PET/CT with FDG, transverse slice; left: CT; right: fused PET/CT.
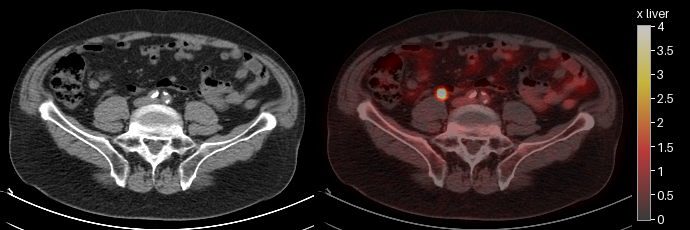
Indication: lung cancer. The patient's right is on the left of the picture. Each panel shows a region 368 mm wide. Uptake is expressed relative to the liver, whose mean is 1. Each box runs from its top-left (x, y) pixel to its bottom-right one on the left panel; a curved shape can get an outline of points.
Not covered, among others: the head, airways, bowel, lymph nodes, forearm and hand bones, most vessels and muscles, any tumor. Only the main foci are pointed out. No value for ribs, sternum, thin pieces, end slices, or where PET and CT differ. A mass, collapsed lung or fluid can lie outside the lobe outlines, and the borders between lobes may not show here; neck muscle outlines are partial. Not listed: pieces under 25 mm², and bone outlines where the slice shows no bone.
The slice passes through the pelvis.
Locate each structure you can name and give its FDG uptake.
| Structure | Location | Uptake |
|---|---|---|
| left common iliac artery | (161, 93) to (171, 103) | - |
| right common iliac artery | (149, 90) to (157, 98) | - |
| left common iliac vein | (148, 99) to (159, 102) | - |
| right common iliac vein | (134, 98) to (146, 106) | - |
| left deep back muscles | (158, 163) to (177, 192) | mean uptake 0.3 times the liver's |
| right deep back muscles | (128, 160) to (149, 190) | mean uptake 0.3 times the liver's |
| left gluteus maximus | (202, 180) to (208, 184) | - |
| right gluteus maximus | (93, 174) to (108, 184) | - |
| left gluteus medius | outline (261, 133) (265, 134) (266, 139) (249, 157) (216, 171) (202, 170) (208, 159) | mean uptake 0.3 times the liver's |
| right gluteus medius | outline (48, 122) (100, 154) (105, 159) (106, 166) (98, 166) (62, 148) (46, 129) | mean uptake 0.3 times the liver's |
| left psoas | (185, 102) to (216, 133) | mean uptake 0.3 times the liver's |
| left iliacus | outline (243, 124) (247, 125) (242, 131) (227, 139) (217, 141) (209, 140) (213, 136) (224, 135) | - |
| right psoas | (95, 97) to (127, 130) | mean uptake 0.3 times the liver's |
| right iliacus | (71, 120) to (98, 134) | - |
| left ilium | outline (263, 113) (274, 118) (275, 125) (272, 128) (214, 152) (199, 164) (190, 184) (185, 189) (182, 187) (181, 163) (204, 143) (227, 141) (241, 134) | mean uptake 0.4 times the liver's |
| right ilium | outline (46, 101) (50, 101) (79, 130) (107, 140) (126, 161) (127, 171) (123, 186) (117, 183) (111, 174) (108, 160) (97, 149) (42, 116) (39, 108) | mean uptake 0.5 times the liver's |
| sacrum | (114, 122) to (195, 168) | mean uptake 0.4 times the liver's |
| vertebra | (140, 105) to (174, 113) | - |
There is also increased uptake at (118, 88) to (128, 99) (peak above 4 times the liver's mean, the top of the scale), outside the named organs.